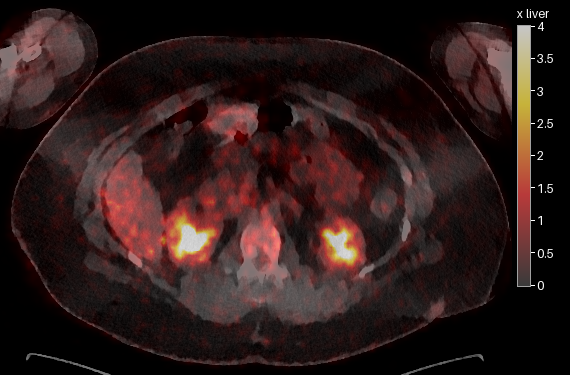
[18F]FDG PET/CT, axial slice; PET fused with CT.
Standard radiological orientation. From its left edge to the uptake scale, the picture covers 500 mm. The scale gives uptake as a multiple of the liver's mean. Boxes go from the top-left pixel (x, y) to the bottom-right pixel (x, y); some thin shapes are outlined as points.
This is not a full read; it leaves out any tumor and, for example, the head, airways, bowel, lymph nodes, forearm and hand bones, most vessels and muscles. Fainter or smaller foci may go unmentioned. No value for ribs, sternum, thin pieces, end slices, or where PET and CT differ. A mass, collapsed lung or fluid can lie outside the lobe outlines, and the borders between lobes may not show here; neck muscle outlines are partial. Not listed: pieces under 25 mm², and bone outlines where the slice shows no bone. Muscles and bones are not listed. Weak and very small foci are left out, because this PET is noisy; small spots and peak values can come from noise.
Abdominal level.
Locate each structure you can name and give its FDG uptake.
Left kidney, (318, 215) to (366, 268), mean uptake 2.5 times the liver's. The right kidney is at (164, 197) to (221, 267), mean uptake 3.3 times the liver's. Liver, (105, 154) to (162, 261) and (212, 108) to (253, 132), mean uptake on this slice 0.9 times the whole liver's mean. Pancreas (215, 157) to (254, 194): mean uptake 0.6 times the liver's. The stomach is at (218, 99) to (298, 159), mean uptake 0.3 times the liver's. The aorta is at (261, 202) to (280, 221), mean uptake 0.5 times the liver's. Inferior vena cava: (230, 195) to (246, 211).
On PET there is increased uptake at (322, 227) to (357, 264), in or next to the left kidney (peak over 4 x liver, where the scale ends). Increased uptake in or close to the right kidney lies at (171, 215) to (214, 258); peak over 4 x liver, where the scale ends.